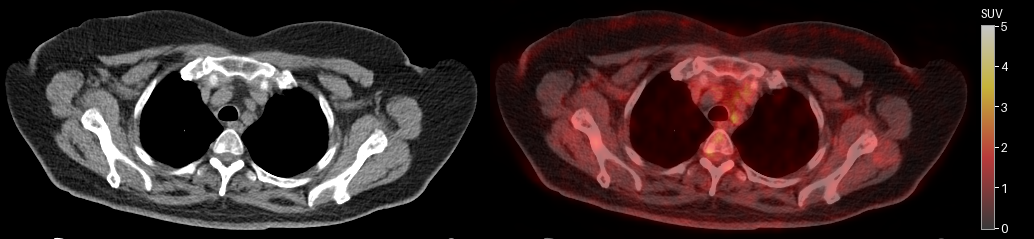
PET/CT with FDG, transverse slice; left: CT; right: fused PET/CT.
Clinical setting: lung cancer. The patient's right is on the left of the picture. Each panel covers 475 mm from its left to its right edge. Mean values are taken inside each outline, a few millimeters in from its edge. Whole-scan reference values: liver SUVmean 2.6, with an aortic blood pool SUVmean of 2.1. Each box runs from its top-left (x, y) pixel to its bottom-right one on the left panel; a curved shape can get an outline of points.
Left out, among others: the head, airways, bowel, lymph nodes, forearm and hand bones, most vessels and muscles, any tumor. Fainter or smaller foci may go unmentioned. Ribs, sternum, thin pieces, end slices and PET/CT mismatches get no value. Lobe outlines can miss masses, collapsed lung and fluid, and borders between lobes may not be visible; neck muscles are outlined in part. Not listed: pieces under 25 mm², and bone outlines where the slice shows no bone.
Thoracic level.
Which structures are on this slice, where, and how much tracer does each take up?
On this slice:
Left upper lobe: (243, 90) to (327, 176); SUVmean 0.5, well below the liver
Right upper lobe: (141, 74) to (222, 165); SUVmean 0.5, well below the liver
Left deep back muscles: (229, 174) to (259, 194); SUVmean 0.9
Right deep back muscles: (192, 169) to (220, 191); SUVmean 0.9
Left clavicle: (260, 78) to (268, 88)
Right clavicle: (208, 74) to (218, 84)
Left scapula: outline (375, 130) (385, 136) (386, 145) (365, 159) (347, 185) (348, 198) (339, 203) (331, 191) (325, 189) (310, 203) (311, 191) (345, 170) (355, 159) (359, 147); SUVmean 1.1
Right scapula: outline (90, 109) (99, 110) (117, 147) (134, 164) (141, 166) (149, 179) (148, 187) (142, 174) (122, 161) (116, 163) (118, 185) (109, 182) (109, 165) (99, 138) (82, 123) (82, 116); SUVmean 1.3
Sternum: (208, 56) to (271, 79)
Vertebrae (parts of two levels): (214, 129) to (242, 154) and (212, 158) to (220, 163) and outline (211, 160) (223, 167) (243, 164) (239, 170) (234, 171) (228, 178) (223, 194) (220, 194) (223, 178) (217, 167) (212, 165) and (232, 161) to (242, 165) and (248, 172) to (254, 179); SUVmean 1.9
Right ribs: (135, 83) to (154, 117) and (137, 147) to (153, 165) and (175, 162) to (198, 173)
Left ribs: (283, 78) to (296, 88) and (320, 98) to (333, 128) and (318, 147) to (334, 168) and outline (253, 164) (275, 177) (305, 180) (305, 182) (293, 186) (281, 186) (262, 180) (258, 177)